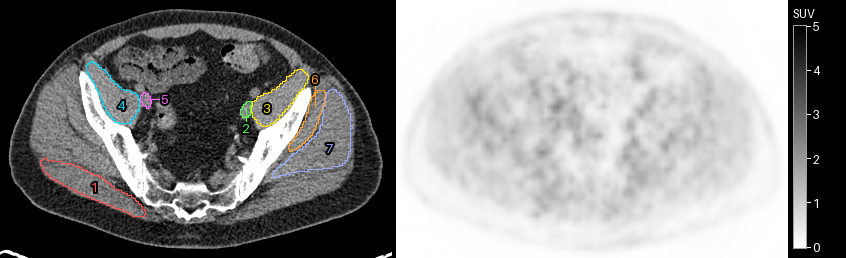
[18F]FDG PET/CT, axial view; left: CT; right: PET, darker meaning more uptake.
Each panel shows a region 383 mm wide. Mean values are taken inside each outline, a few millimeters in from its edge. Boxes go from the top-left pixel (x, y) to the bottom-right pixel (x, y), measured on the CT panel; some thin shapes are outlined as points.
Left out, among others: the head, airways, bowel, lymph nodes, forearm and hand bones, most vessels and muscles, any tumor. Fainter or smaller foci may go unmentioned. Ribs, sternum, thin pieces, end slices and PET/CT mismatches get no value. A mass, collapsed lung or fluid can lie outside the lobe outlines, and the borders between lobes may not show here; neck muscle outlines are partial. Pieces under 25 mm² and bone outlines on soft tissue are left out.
Pelvic level.
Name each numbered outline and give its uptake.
1: right gluteus maximus, SUVmean about 0.7
2: left iliac vein
3: left iliopsoas, SUVmean about 0.9
4: right iliopsoas, SUVmean about 0.8
5: right iliac vein
6: left gluteus minimus, SUVmean about 1.1
7: left gluteus medius, SUVmean about 0.8
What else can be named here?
Left iliac artery: (249, 87) to (259, 97)
Right iliac artery: (134, 84) to (144, 91)
Right deep back muscles: (162, 209) to (170, 216)
Left gluteus maximus: outline (329, 170) (342, 170) (341, 183) (335, 188) (285, 203) (258, 216) (237, 217) (240, 209) (264, 197) (277, 184); SUVmean about 0.6
Right gluteus medius: outline (59, 76) (64, 81) (62, 109) (65, 123) (77, 138) (107, 158) (113, 164) (113, 171) (100, 171) (74, 159) (51, 159) (35, 148) (32, 139) (35, 113) (43, 90); SUVmean about 0.8
Right gluteus minimus: outline (69, 72) (76, 76) (82, 112) (101, 138) (102, 146) (86, 140) (69, 119) (65, 99); SUVmean about 1.3
Left ilium: outline (305, 89) (310, 90) (310, 99) (298, 129) (265, 169) (255, 189) (240, 199) (240, 173) (245, 160) (254, 151) (259, 133) (282, 118); SUVmean about 1.1
Right ilium: outline (82, 72) (93, 83) (105, 114) (130, 130) (131, 139) (141, 155) (142, 185) (139, 192) (132, 191) (123, 179) (105, 141) (86, 117) (80, 86); SUVmean about 1.2
Sacrum: (142, 164) to (239, 219); SUVmean about 1.1